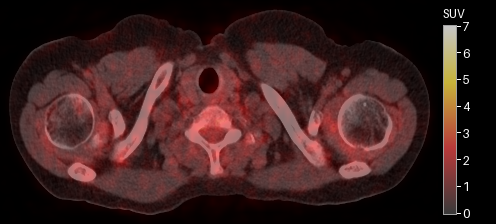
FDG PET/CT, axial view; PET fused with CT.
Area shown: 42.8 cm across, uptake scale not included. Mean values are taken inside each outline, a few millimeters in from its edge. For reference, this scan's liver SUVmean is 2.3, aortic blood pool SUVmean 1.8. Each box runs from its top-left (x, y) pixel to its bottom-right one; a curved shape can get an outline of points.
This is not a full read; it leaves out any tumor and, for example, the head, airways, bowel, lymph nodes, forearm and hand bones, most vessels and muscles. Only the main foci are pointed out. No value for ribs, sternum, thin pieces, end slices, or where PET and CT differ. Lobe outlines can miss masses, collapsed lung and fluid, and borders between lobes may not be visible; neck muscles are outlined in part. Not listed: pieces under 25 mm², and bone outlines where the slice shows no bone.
The slice passes through the lower neck.
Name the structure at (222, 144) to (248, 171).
Left paraspinal muscles (part), mean SUV 1.2.
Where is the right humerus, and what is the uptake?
At (44, 93) to (93, 150); mean SUV 0.8.
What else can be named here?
Left lobe of the thyroid: (225, 78) to (236, 96)
Right lobe of the thyroid: (181, 78) to (198, 103)
Left clavicle: outline (263, 85) (282, 99) (300, 128) (322, 146) (323, 164) (313, 163) (292, 139) (268, 101); mean SUV 1.1
Left humerus: (338, 94) to (392, 151); mean SUV 0.7
Right scapula: (67, 162) to (94, 180) and (110, 111) to (123, 137) and (88, 133) to (103, 147); mean SUV 1.6
Left scapula: (340, 160) to (370, 177) and (309, 113) to (320, 136); mean SUV 1.4
Right paraspinal muscles (part): (178, 144) to (206, 171); mean SUV 1.2
Vertebrae (parts of two levels): outline (207, 107) (223, 110) (231, 124) (228, 128) (202, 126) (197, 132) (205, 141) (217, 144) (232, 130) (240, 132) (237, 140) (218, 150) (221, 172) (215, 174) (212, 174) (207, 150) (187, 137) (183, 129) (173, 128) (175, 122) (181, 122) (188, 129) (193, 118) and (247, 135) to (254, 141); mean SUV 2.3
Right clavicle: outline (167, 64) (171, 66) (169, 76) (151, 106) (141, 139) (125, 157) (112, 157) (113, 144) (132, 130) (156, 73); mean SUV 1.4